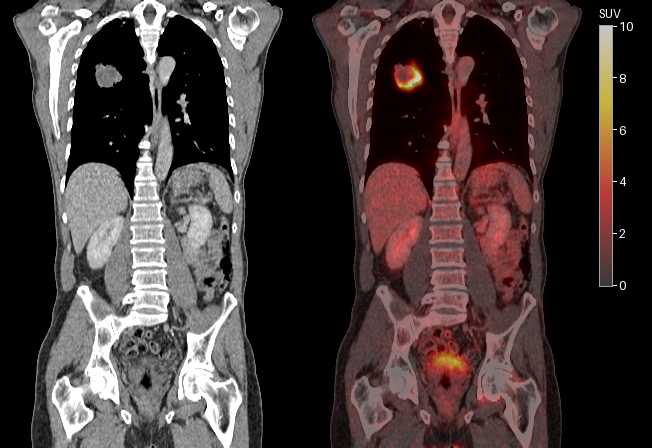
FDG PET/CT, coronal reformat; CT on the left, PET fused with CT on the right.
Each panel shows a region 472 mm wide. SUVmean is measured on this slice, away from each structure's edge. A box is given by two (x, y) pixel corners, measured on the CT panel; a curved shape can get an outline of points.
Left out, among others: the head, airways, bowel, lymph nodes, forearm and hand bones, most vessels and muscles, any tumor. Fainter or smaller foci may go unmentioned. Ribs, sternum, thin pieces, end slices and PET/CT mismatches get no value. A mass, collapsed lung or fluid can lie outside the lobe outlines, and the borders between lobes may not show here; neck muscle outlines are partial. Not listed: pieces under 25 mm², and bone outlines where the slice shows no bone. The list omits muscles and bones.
The plane lies in the back part of the trunk.
| Structure | Location | Uptake |
|---|---|---|
| left adrenal | (170, 197)-(174, 203) | - |
| left kidney | (187, 206)-(212, 248) and (180, 208)-(183, 211) | mean SUV 2.5, above the liver |
| right kidney | (86, 216)-(123, 267) | mean SUV 2.6, above the liver |
| liver | (65, 163)-(127, 254) | mean SUV 2.1 |
| lower lobe of the left lung | (162, 82)-(232, 179) | mean SUV 0.6, well below the liver |
| lower lobe of the right lung | (65, 77)-(151, 194) | mean SUV 0.5, well below the liver |
| upper lobe of the left lung | (157, 15)-(224, 96) | mean SUV 0.3, well below the liver |
| upper lobe of the right lung | (74, 19)-(146, 102) | mean SUV 0.3, well below the liver |
| spleen | outline (198, 163) (210, 165) (223, 174) (231, 195) (232, 207) (229, 213) (225, 213) (220, 209) (213, 189) (208, 183) (209, 174) (200, 168) (187, 168) (189, 165) (197, 165) | mean SUV 1.7, below the liver |
| stomach with its contents | (172, 169)-(200, 194) | mean SUV 2.4, similar to the liver |
| aorta | (154, 118)-(172, 179) and (158, 56)-(175, 85) | mean SUV 1.5, below the liver |
| portal or splenic vein | (195, 197)-(207, 200) | - |
| pulmonary artery | (180, 96)-(186, 111) | - |
Focal uptake in the right lung field, in or next to the upper lobe of the right lung, at (96, 62)-(124, 91): peak above the display maximum of SUV 10.
There is also increased uptake at (133, 352)-(166, 370) (SUV up to 7.3 here).